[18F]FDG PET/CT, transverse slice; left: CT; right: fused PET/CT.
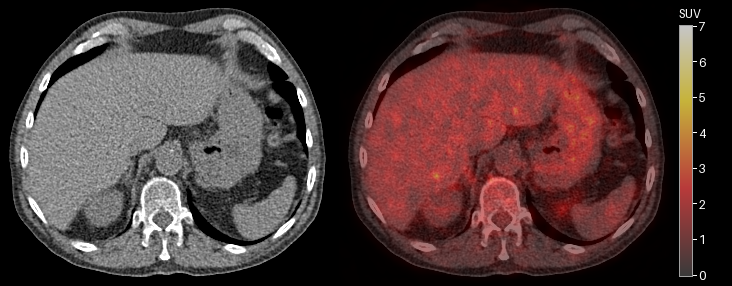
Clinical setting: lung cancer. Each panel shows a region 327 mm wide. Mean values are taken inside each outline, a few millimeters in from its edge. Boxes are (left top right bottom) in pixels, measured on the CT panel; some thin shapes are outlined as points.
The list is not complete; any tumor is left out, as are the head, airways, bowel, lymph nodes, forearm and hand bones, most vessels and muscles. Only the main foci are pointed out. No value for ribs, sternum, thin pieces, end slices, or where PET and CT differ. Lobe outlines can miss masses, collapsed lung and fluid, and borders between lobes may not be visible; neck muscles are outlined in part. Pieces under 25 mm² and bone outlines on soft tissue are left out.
Lower chest and upper abdomen.
Right adrenal gland: (123 161 134 181). Right kidney, (84 190 123 226), SUVmean about 1.5. Liver (29 51 228 229): SUVmean about 1.8. Left lower lobe at outline 283,79 296,91 305,127 305,143 298,132 300,124 292,104 275,87 275,82 and outline 192,208 213,230 226,238 245,242 245,244 230,243 204,232 193,218. Right lower lobe: (50 62 71 81). Right middle lobe at (67 47 102 66). The left upper lobe is at (269 64 286 80). The spleen is at (233 176 296 238), SUVmean about 1.2. The stomach is at (190 78 262 187), SUVmean about 2.0. The aorta is at (155 148 182 175), SUVmean about 1.3. Inferior vena cava, (129 136 146 153), SUVmean about 1.3. The left deep back muscles are at (172 236 229 264), SUVmean about 0.7. Right deep back muscles, (100 236 159 263), SUVmean about 0.8. Vertebrae (parts of two levels), (141 178 184 246) and (161 241 169 258), SUVmean about 1.9. The right ribs are at (75 45 82 52) and (39 73 49 90) and (26 111 32 126) and (21 147 26 166) and (29 196 45 221) and (133 212 140 226) and (72 242 95 250). Left ribs at (267 44 279 61) and (297 88 305 106) and (306 128 311 146) and (307 167 314 189) and (185 212 191 222) and (275 218 294 237) and (226 245 245 252).